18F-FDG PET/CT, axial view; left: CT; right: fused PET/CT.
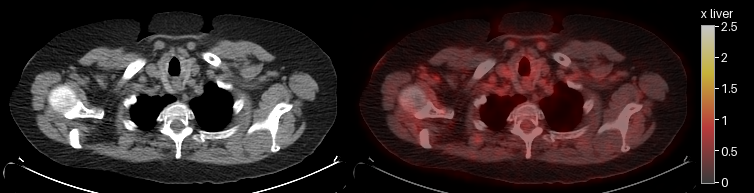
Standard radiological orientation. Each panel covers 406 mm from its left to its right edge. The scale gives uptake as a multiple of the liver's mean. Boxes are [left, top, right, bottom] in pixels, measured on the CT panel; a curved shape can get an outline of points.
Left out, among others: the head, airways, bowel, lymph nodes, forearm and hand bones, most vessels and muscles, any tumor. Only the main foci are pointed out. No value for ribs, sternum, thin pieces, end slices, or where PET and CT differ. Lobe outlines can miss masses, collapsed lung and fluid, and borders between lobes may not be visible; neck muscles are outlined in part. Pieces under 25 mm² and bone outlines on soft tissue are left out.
Lower neck and top of the chest.
The left upper lobe is at [192, 83, 230, 131], mean uptake 0.2 times the liver's. Right upper lobe: [131, 95, 174, 128]. Left thyroid lobe: [184, 59, 192, 82]. Right thyroid lobe at [159, 64, 167, 82]. Left deep back muscles, [183, 137, 203, 154], mean uptake 0.3 times the liver's. Right deep back muscles [150, 134, 174, 153]: mean uptake 0.4 times the liver's. The left clavicle is at [205, 53, 220, 66]. Right clavicle: [124, 61, 142, 78]. Right humerus [49, 85, 79, 115]: mean uptake 0.3 times the liver's. Left scapula, outline 281,102 288,103 291,107 278,119 275,137 278,149 274,151 271,134 264,128 251,131 251,128 264,120 274,106, mean uptake 0.3 times the liver's. Right scapula [66, 102, 102, 118] and [69, 129, 79, 147]: mean uptake 0.4 times the liver's. Vertebrae (parts of three levels): [163, 102, 186, 114] and outline 178,112 185,112 187,123 175,118 168,127 174,133 180,133 188,128 191,131 182,139 180,155 176,157 175,141 160,129 167,115 and [193, 134, 203, 141]. Right ribs: [124, 96, 135, 107] and [123, 120, 136, 129]. The left ribs are at [218, 81, 230, 90] and [233, 100, 242, 113] and [200, 128, 235, 138].